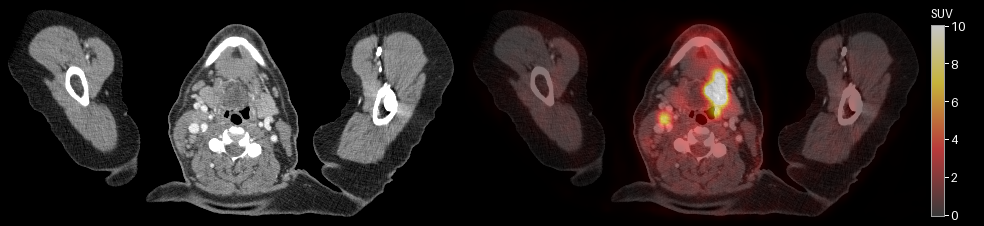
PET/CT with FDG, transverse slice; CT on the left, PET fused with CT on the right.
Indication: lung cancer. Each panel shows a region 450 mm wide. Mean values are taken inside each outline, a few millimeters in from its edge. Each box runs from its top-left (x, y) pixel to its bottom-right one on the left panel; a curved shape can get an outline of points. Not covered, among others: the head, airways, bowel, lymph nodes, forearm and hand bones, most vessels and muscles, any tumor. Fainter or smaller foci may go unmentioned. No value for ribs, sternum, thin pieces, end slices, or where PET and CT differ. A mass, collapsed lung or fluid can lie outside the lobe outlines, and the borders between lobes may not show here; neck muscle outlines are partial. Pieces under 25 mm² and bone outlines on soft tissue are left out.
Level of the middle cervical spine.
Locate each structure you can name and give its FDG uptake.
Left humerus, (373, 84) to (396, 124), SUVmean 1.3. Right humerus, (66, 66) to (88, 107), SUVmean 0.7. The cervical vertebrae (parts of two levels) are at (229, 127) to (243, 134) and (223, 132) to (231, 142) and (239, 133) to (260, 152) and (209, 138) to (222, 148) and (249, 153) to (258, 157).
Focal uptake at the level of the middle of the neck, left of the midline, in front of the spine, at (236, 65) to (265, 120): peak above SUV 10, the top of the scale. There is a focus of increased uptake at the level of the middle of the neck, right of the midline, in front of the spine (peak SUV 7.6 in this picture), at (193, 110) to (207, 127).